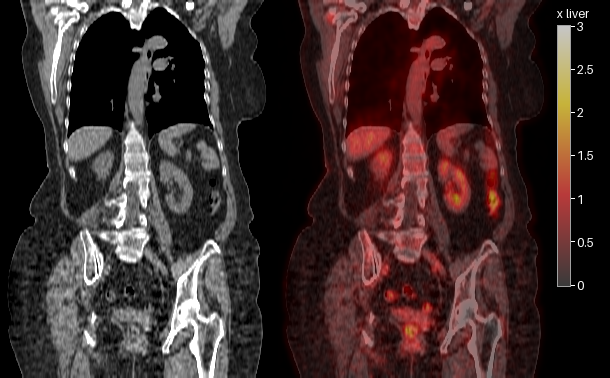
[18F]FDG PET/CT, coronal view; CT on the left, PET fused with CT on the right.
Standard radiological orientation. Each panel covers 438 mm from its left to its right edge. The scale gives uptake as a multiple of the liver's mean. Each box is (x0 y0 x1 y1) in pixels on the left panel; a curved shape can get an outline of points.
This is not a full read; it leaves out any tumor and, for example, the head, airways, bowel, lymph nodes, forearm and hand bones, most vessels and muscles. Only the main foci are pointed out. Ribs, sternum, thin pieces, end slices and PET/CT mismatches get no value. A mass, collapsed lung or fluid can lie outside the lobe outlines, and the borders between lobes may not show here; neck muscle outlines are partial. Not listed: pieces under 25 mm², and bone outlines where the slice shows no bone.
The plane lies in the middle of the trunk.
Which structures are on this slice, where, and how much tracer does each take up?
Left kidney, (160 162 192 211), mean uptake 1.0 times the liver's. Right kidney, (92 153 113 180), mean uptake 1.2 times the liver's. Liver, (69 125 112 161), mean uptake on this slice 1.0 times the whole liver's mean. Left lower lobe (147 91 211 136) and (147 81 153 99): mean uptake 0.3 times the liver's. Right lower lobe (67 62 131 133): mean uptake 0.3 times the liver's. Left upper lobe (143 9 206 108): mean uptake 0.2 times the liver's. The right upper lobe is at (75 12 133 65) and (139 34 143 43), mean uptake 0.3 times the liver's. Spleen (158 125 195 155) and (196 141 219 168): mean uptake 0.7 times the liver's. Aorta (127 56 144 124) and (149 37 166 49): mean uptake 0.8 times the liver's. The left iliac vein is at (144 250 167 274). The portal and splenic vein is at (185 153 191 161). Pulmonary artery, (154 59 164 71), mean uptake 0.7 times the liver's. Right gluteus maximus (48 256 77 374): mean uptake 0.3 times the liver's. Left gluteus medius (207 253 228 311): mean uptake 0.3 times the liver's. Right gluteus medius (70 234 83 283): mean uptake 0.4 times the liver's. Left gluteus minimus: (196 269 209 311). The left psoas is at (151 181 170 258), mean uptake 0.3 times the liver's. Left iliopsoas, (171 253 196 277), mean uptake 0.3 times the liver's. Right psoas: (116 169 120 180). Left ilium, acetabulum and ischium, outline 207,241 214,241 219,252 213,252 200,266 195,291 198,308 188,308 184,312 187,324 176,331 168,347 168,352 163,352 163,341 169,336 171,330 179,278 193,265, mean uptake 0.4 times the liver's. Right ilium (80 231 98 283): mean uptake 0.6 times the liver's. Right ischium: (84 331 95 346). Right hip bone: (91 312 95 324). The sacrum is at (95 247 102 274) and (119 253 135 261). Left clavicle: (186 3 192 8). Right clavicle at (61 0 87 11). Left femur (181 303 222 377): mean uptake 0.2 times the liver's. The right humerus is at (50 6 58 18). Right scapula, outline 71,9 76,9 78,18 77,21 73,21 63,31 61,37 60,52 55,69 56,96 53,102 51,96 51,72 53,53 59,30 58,25 55,24 55,19 59,12 70,12 and (46 0 60 5), mean uptake 0.3 times the liver's. The vertebrae (parts of 9 levels) are at (122 0 130 5) and (130 0 148 15) and (130 16 143 27) and (126 128 140 140) and (125 144 146 158) and (125 156 148 177) and (123 178 148 196) and (106 194 126 205) and (140 197 146 208) and (101 209 124 224) and (139 216 146 224) and (132 228 143 233) and (100 231 148 255), mean uptake 0.8 times the liver's. The right ribs are at (99 9 115 15) and (81 28 85 33) and (74 41 77 49) and (70 53 74 61) and (68 66 72 74) and (67 81 70 90) and (67 97 69 108) and (65 119 67 127) and (64 144 66 152) and (70 169 74 177). The left ribs are at (150 3 159 8) and (167 9 178 18) and (188 28 195 36) and (200 44 204 52) and (204 56 207 61) and (204 69 209 77) and (205 81 209 90) and (204 94 209 105) and (210 116 214 127) and (218 141 222 149) and (223 169 225 174).